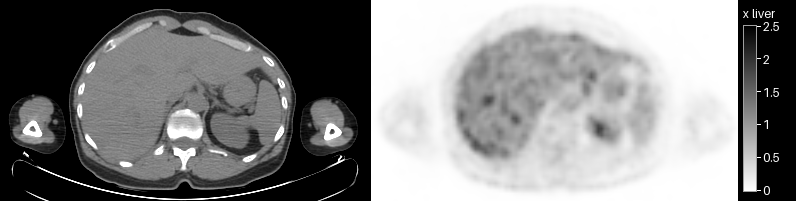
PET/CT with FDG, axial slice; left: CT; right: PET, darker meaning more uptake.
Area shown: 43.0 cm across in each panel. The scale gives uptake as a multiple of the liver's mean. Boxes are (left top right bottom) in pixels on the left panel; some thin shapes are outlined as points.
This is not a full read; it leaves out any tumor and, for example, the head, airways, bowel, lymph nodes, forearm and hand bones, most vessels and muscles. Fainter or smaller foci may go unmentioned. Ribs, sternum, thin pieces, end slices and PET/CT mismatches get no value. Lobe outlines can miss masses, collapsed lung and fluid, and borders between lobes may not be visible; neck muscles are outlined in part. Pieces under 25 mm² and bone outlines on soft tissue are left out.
The slice passes through the abdomen.
| Structure | Location | Uptake |
|---|---|---|
| left adrenal gland | (212 99 222 105) | - |
| right adrenal gland | (165 103 173 114) | - |
| left kidney | (211 113 247 148) | mean uptake 1.1 times the liver's |
| liver | (83 28 257 159) | mean uptake on this slice 1.0 times the whole liver's mean |
| spleen | (237 81 280 144) | mean uptake 0.7 times the liver's |
| stomach | (224 76 255 105) | mean uptake 0.9 times the liver's |
| aorta | (188 94 206 111) | mean uptake 0.8 times the liver's |
| inferior vena cava | (166 90 182 102) | - |
| left deep back muscles | (188 153 240 177) | mean uptake 0.3 times the liver's |
| right deep back muscles | (134 155 179 177) | mean uptake 0.3 times the liver's |
| left humerus | (324 123 340 140) | - |
| right humerus | (23 121 41 136) | - |
| vertebra | (168 127 201 138) and (174 148 194 169) | - |
| right ribs | (106 40 114 49) and (87 62 94 72) and (78 83 83 94) and (78 104 81 117) and (85 134 95 147) and (152 148 163 154) and (120 162 131 166) | - |
| left ribs | (264 57 273 65) and (278 79 284 87) and (282 97 286 108) and (275 126 283 140) and (210 150 227 155) and (243 154 255 161) | - |